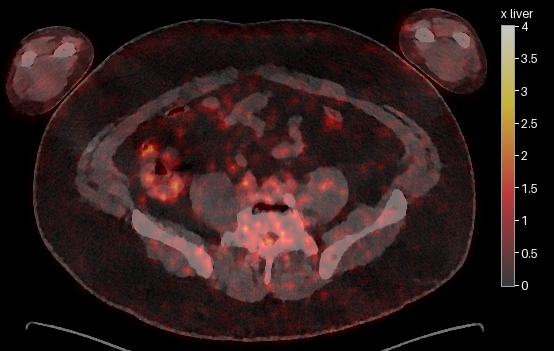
FDG PET/CT, axial view; PET fused with CT.
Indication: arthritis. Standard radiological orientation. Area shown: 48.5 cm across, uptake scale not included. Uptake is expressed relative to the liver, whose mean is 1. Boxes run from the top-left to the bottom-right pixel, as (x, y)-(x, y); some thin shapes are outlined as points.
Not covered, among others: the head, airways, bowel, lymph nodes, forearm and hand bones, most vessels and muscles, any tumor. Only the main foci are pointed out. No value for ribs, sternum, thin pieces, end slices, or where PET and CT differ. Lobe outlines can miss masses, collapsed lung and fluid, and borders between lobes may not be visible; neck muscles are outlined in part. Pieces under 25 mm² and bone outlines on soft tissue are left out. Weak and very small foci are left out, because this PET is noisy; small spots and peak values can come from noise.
Lower abdomen, at the iliac crests.
On this slice:
Left iliac artery: (286, 178)-(297, 189)
Right iliac artery: (243, 172)-(254, 183)
Left iliac vein: (268, 177)-(285, 188)
Right iliac vein: (237, 183)-(250, 196)
Left deep back muscles: (274, 258)-(316, 297); mean uptake 0.4 times the liver's
Right deep back muscles: (215, 252)-(262, 299); mean uptake 0.3 times the liver's
Left gluteus medius: (338, 224)-(400, 271); mean uptake 0.3 times the liver's
Right gluteus medius: (141, 240)-(191, 276); mean uptake 0.4 times the liver's
Left psoas: (300, 170)-(345, 219); mean uptake 0.4 times the liver's
Left iliacus: outline (386, 192) (388, 197) (384, 209) (373, 220) (342, 236) (331, 236) (331, 230) (347, 220) (354, 210) (376, 203); mean uptake 0.3 times the liver's
Right psoas: (191, 175)-(236, 228); mean uptake 0.3 times the liver's
Right iliacus: (167, 223)-(196, 240)
Left ilium: outline (394, 186) (406, 195) (407, 210) (403, 218) (353, 242) (338, 258) (331, 276) (322, 280) (319, 276) (322, 252) (333, 243) (372, 225) (384, 211); mean uptake 0.4 times the liver's
Right ilium: outline (133, 208) (139, 208) (161, 231) (203, 249) (211, 260) (212, 271) (208, 279) (199, 276) (189, 258) (178, 248) (133, 230) (130, 221); mean uptake 0.5 times the liver's
Vertebra: outline (247, 206) (262, 211) (278, 209) (284, 214) (297, 212) (301, 227) (311, 237) (315, 250) (284, 248) (272, 258) (267, 284) (263, 256) (244, 245) (221, 245) (222, 237) (236, 230) (239, 211); mean uptake 0.8 times the liver's